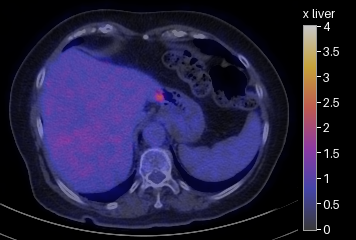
FDG PET/CT, transverse slice; fused image.
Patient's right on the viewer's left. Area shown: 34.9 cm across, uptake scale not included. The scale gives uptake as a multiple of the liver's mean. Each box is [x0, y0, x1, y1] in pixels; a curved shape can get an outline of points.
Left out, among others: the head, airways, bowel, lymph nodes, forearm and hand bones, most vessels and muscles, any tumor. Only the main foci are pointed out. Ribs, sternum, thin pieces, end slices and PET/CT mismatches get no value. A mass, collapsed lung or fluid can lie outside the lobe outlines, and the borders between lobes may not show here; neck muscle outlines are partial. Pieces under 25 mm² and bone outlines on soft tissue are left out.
Level of the lung bases and upper abdomen.
Liver, [41, 49, 161, 191], mean uptake on this slice 1.0 times the whole liver's mean. The lower lobe of the left lung is at outline 175,158 189,176 203,182 230,180 254,161 239,180 224,188 210,191 190,185 178,170. Lower lobe of the right lung: outline 132,174 128,189 123,191 119,197 108,202 88,197 88,194 110,191 128,180. Middle lobe of the right lung at [66, 39, 80, 47]. Upper lobe of the left lung at outline 195,40 208,40 222,46 240,63 228,61 221,53 205,52 195,43. Spleen, [178, 113, 259, 180], about 0.7 x liver. Stomach with its contents, [155, 87, 204, 141], about 0.7 x liver; within 1 cm of its outline or inside it: up to 2.2 x liver. Aorta, [143, 123, 165, 145], about 0.8 x liver. Left paraspinal muscles [162, 192, 202, 209]: about 0.3 x liver. Right paraspinal muscles [117, 193, 153, 215]: about 0.3 x liver. The vertebrae (parts of two levels) are at [139, 149, 178, 193] and [155, 193, 161, 207], about 0.7 x liver. Right ribs: [36, 69, 44, 89] and [37, 119, 42, 138] and [58, 182, 83, 203] and [130, 182, 138, 191] and [107, 203, 117, 208]. Left ribs at [239, 55, 249, 67] and [256, 85, 262, 98] and [262, 123, 268, 144] and [211, 182, 240, 199] and [180, 182, 188, 189].